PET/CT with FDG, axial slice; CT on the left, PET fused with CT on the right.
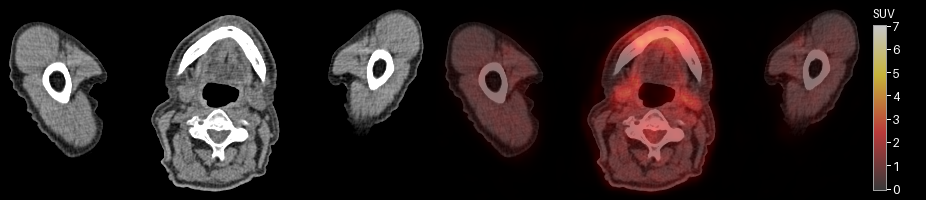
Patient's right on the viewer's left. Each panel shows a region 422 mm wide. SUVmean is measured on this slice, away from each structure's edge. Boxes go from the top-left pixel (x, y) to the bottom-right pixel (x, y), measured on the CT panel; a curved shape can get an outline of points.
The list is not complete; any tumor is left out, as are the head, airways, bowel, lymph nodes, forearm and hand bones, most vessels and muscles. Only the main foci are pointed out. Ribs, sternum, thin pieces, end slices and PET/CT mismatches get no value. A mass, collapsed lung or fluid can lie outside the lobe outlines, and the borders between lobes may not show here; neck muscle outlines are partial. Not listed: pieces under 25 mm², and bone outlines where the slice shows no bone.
Level of the middle cervical spine.
Anatomy and uptake:
Left humerus: (367, 48) to (393, 90); SUVmean 0.5
Right humerus: (43, 62) to (71, 104); SUVmean 0.5
Cervical vertebra: outline (213, 110) (221, 110) (235, 129) (246, 132) (243, 140) (229, 142) (223, 149) (223, 158) (213, 157) (213, 147) (203, 138) (193, 137) (190, 132) (193, 126) (187, 123) (197, 116) (200, 119) (197, 123) (201, 126); SUVmean 1.7
There is a focus of increased uptake at the level of the middle of the neck, over 4 cm in front of the spine, near the midline (peak SUV 3.3 in this picture), at (200, 33) to (247, 46).